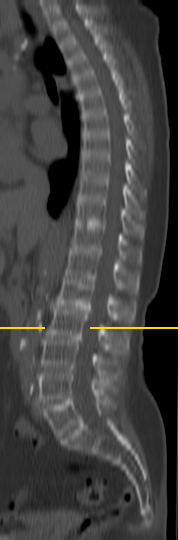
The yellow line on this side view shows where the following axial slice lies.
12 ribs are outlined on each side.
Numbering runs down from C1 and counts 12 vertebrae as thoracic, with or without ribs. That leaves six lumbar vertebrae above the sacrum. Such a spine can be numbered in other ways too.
Level: L3.
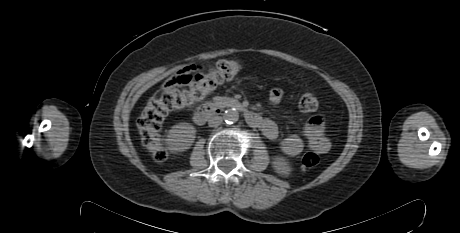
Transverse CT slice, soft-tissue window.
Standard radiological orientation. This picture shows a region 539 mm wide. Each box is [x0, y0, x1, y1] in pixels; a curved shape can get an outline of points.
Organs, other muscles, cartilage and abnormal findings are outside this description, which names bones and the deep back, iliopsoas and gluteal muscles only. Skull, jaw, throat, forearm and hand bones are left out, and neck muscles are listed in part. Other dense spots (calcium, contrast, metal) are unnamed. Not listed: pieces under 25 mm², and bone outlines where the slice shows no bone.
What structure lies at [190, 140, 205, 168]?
Right psoas.
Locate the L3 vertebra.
At [191, 130, 248, 182].
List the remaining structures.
Right deep back muscles: [168, 179, 222, 203]
Left psoas: [250, 140, 267, 170]
Left deep back muscles: [232, 178, 281, 207]